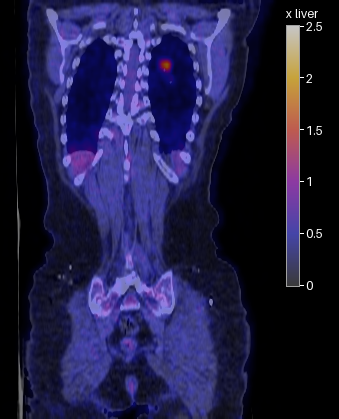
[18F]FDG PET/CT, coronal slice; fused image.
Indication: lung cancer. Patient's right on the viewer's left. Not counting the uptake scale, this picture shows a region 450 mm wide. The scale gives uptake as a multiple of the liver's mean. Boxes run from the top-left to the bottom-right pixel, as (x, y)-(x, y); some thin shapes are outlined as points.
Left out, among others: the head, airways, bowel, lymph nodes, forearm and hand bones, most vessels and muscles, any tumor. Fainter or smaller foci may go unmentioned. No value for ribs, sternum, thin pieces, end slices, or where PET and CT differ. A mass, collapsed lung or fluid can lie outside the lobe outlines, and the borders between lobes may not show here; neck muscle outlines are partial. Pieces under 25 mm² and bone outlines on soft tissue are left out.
The plane lies in the back part of the trunk.
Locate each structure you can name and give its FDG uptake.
On this slice:
Liver: (71, 150)-(90, 165)
Lower lobe of the left lung: (148, 59)-(196, 149); about 0.3 x liver
Lower lobe of the right lung: (67, 66)-(116, 143); about 0.3 x liver
Upper lobe of the left lung: (151, 31)-(193, 71); about 0.4 x liver
Upper lobe of the right lung: (79, 38)-(114, 71); about 0.3 x liver
Spleen: (177, 159)-(185, 174)
Left paraspinal muscles: (129, 125)-(164, 284) and (139, 9)-(155, 37); about 0.4 x liver
Right paraspinal muscles: (87, 128)-(124, 284) and (115, 9)-(133, 37); about 0.5 x liver
Left gluteus maximus: (150, 288)-(215, 418); about 0.4 x liver
Right gluteus maximus: (62, 291)-(107, 402); about 0.4 x liver
Left gluteus medius: (175, 275)-(182, 290)
Left iliac bone: (155, 272)-(174, 312); about 0.6 x liver
Right iliac bone: (89, 275)-(102, 315); about 0.6 x liver
Sacrum: outline (128, 272) (135, 272) (141, 284) (145, 285) (146, 288) (152, 288) (154, 296) (158, 300) (162, 300) (160, 315) (155, 315) (153, 310) (150, 309) (147, 300) (143, 299) (141, 294) (138, 293) (134, 284) (128, 284) (127, 290) (126, 287) (123, 293) (113, 300) (108, 315) (100, 315) (99, 300) (107, 296) (109, 288) (114, 287) (117, 278) (122, 278) (124, 281) and (120, 297)-(139, 309); about 0.7 x liver
Left scapula: outline (222, 9) (227, 9) (229, 15) (224, 27) (218, 31) (210, 44) (211, 83) (209, 93) (206, 93) (209, 83) (208, 50) (203, 40) (193, 40) (191, 34) (193, 34) (194, 38) (210, 38) (211, 34) (214, 33) (218, 16)
Right scapula: outline (48, 9) (52, 9) (52, 12) (55, 13) (56, 27) (59, 37) (63, 41) (75, 41) (76, 38) (80, 37) (80, 34) (80, 43) (77, 43) (76, 46) (74, 43) (73, 46) (67, 46) (64, 50) (63, 80) (60, 80) (59, 74) (62, 65) (62, 50) (56, 37) (56, 31) (49, 21)
Vertebrae (parts of 12 levels): (134, 9)-(137, 15) and (134, 19)-(136, 27) and (150, 25)-(153, 30) and (129, 31)-(141, 40) and (117, 38)-(132, 49) and (138, 41)-(149, 46) and (123, 47)-(128, 58) and (139, 50)-(143, 62) and (123, 66)-(126, 74) and (137, 69)-(141, 77) and (120, 81)-(123, 87) and (135, 81)-(140, 90) and (116, 94)-(122, 112) and (131, 94)-(143, 115) and (109, 113)-(132, 133) and (136, 116)-(145, 124) and (108, 131)-(112, 140) and (124, 141)-(127, 152) and (124, 159)-(129, 168) and (126, 256)-(132, 268)
Right ribs: (95, 22)-(105, 27) and (105, 34)-(116, 43) and (80, 38)-(91, 46) and (115, 50)-(122, 58) and (73, 59)-(78, 68) and (117, 63)-(122, 71) and (115, 75)-(120, 87) and (67, 78)-(72, 87) and (112, 94)-(116, 99) and (62, 97)-(66, 105) and (106, 109)-(112, 118) and (61, 116)-(64, 124) and (99, 128)-(107, 137) and (61, 134)-(66, 143) and (93, 150)-(102, 165) and (63, 156)-(69, 165) and (75, 172)-(83, 183)
Left ribs: (161, 25)-(185, 33) and (150, 38)-(159, 46) and (189, 44)-(194, 52) and (145, 53)-(150, 58) and (194, 63)-(198, 71) and (142, 66)-(147, 74) and (197, 78)-(200, 90) and (140, 78)-(147, 90) and (143, 94)-(149, 105) and (197, 97)-(201, 105) and (192, 113)-(198, 124) and (145, 113)-(153, 121) and (187, 131)-(193, 140) and (150, 131)-(157, 140) and (182, 153)-(190, 162) and outline (153, 153) (157, 153) (157, 155) (163, 159) (165, 165) (174, 172) (177, 178) (176, 183) (169, 180) (167, 175) (161, 171)
Focal uptake in the left lung field, in or next to the lower lobe of the left lung, at (161, 63)-(169, 68): up to 1.8 x liver.